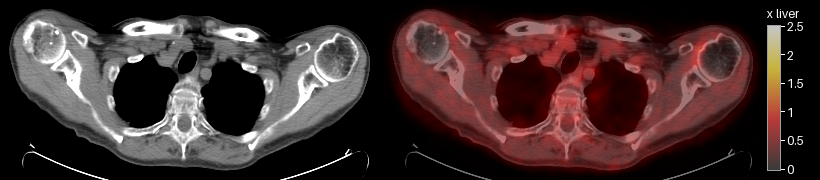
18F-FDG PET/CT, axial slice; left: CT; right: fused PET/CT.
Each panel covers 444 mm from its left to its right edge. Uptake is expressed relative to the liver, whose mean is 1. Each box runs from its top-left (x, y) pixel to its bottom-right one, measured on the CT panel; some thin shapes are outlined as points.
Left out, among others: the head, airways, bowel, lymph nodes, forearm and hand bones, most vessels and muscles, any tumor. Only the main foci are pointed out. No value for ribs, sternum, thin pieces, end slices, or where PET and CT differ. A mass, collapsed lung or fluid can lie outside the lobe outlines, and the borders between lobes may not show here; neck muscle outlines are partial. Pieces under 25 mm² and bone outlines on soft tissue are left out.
Level of the thoracic inlet.
The left upper lobe is at (202, 63) to (262, 134), mean uptake 0.3 times the liver's. Right upper lobe (114, 57) to (176, 126): mean uptake 0.3 times the liver's. The left deep back muscles are at (189, 137) to (212, 154), mean uptake 0.5 times the liver's. Right deep back muscles (153, 136) to (179, 154): mean uptake 0.5 times the liver's. Left clavicle: (220, 29) to (257, 40). Right clavicle, (124, 22) to (172, 34), mean uptake 0.2 times the liver's. Left humerus, (314, 34) to (357, 81), mean uptake 0.2 times the liver's. Right humerus (24, 21) to (65, 63): mean uptake 0.1 times the liver's. Left scapula, outline (311, 64) (327, 84) (314, 87) (310, 97) (289, 119) (251, 149) (249, 144) (296, 105) (297, 80) and (296, 44) to (309, 54), mean uptake 0.3 times the liver's. Right scapula outline (66, 49) (81, 63) (82, 94) (95, 108) (102, 122) (121, 134) (120, 141) (98, 125) (84, 101) (67, 84) (65, 73) (52, 69) (52, 64) and (73, 32) to (86, 47): mean uptake 0.4 times the liver's. The vertebrae (parts of three levels) are at (174, 78) to (199, 95) and (171, 96) to (197, 113) and outline (176, 115) (176, 126) (182, 133) (189, 131) (192, 117) (208, 132) (190, 139) (184, 147) (183, 157) (181, 144) (171, 134) (156, 134), mean uptake 0.7 times the liver's. Right ribs: (128, 55) to (141, 63) and (109, 68) to (118, 81) and (108, 96) to (114, 109) and outline (168, 111) (170, 120) (153, 132) (140, 135) (130, 135) (125, 132) (127, 128) (145, 128) (154, 125) (160, 122). The left ribs are at (243, 64) to (255, 72) and (263, 80) to (271, 93) and (199, 98) to (201, 106) and (260, 105) to (267, 117) and (198, 114) to (219, 134) and (230, 132) to (256, 142).